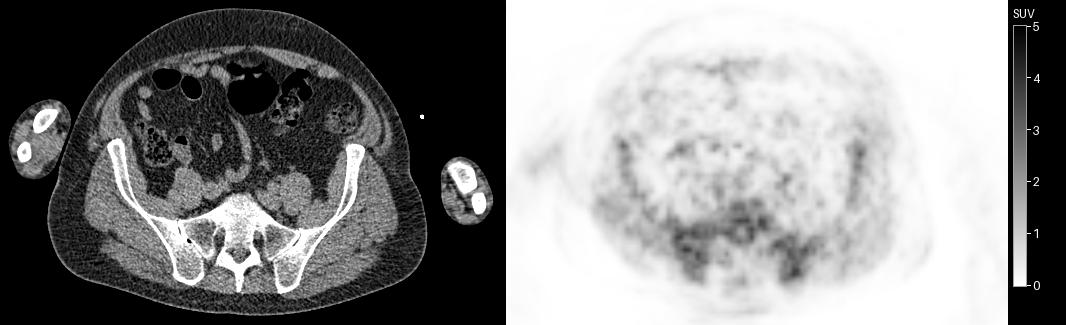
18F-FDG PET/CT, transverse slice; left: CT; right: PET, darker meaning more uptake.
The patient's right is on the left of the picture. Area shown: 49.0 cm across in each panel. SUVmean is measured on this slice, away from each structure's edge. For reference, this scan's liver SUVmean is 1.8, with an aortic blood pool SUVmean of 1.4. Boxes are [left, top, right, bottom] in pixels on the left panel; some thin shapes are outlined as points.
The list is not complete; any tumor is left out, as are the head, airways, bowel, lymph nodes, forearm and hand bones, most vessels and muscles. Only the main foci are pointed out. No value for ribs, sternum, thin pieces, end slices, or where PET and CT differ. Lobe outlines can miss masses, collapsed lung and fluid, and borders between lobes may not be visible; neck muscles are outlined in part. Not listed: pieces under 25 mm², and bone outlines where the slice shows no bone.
Pelvis.
The left iliac artery is at [269, 181, 277, 190]. Right iliac artery at [218, 180, 225, 186]. Left iliac vein [257, 191, 281, 210]: SUVmean 1.1, below the liver. Right iliac vein, [203, 183, 221, 199], SUVmean 1.9, similar to the liver. Left deep back muscles, [245, 268, 271, 293], SUVmean 0.6. Right deep back muscles, [205, 266, 233, 291], SUVmean 0.7. Left gluteus maximus [303, 251, 376, 293]: SUVmean 0.7. The right gluteus maximus is at [100, 240, 170, 283], SUVmean 0.5. Left gluteus medius, outline 369,167 378,169 387,184 393,207 393,225 384,236 355,247 321,267 311,268 311,258 320,244 335,229 347,223 365,202, SUVmean 0.9. The right gluteus medius is at outline 92,174 102,175 117,202 162,243 167,252 165,259 148,256 110,231 95,227 88,219 85,192, SUVmean 1.3. Left gluteus minimus at [349, 186, 364, 214]. Right gluteus minimus at [106, 160, 124, 200]. Left iliopsoas [278, 149, 347, 225]: SUVmean 0.7. Right iliopsoas [128, 158, 202, 216]: SUVmean 0.8. Left ilium outline 351,143 364,147 353,202 314,246 296,287 278,293 274,271 278,257 297,243 300,229 313,229 324,224 342,200 348,180 346,146: SUVmean 2.3. Right ilium, outline 115,138 124,143 128,180 140,205 157,217 176,220 179,234 201,257 204,274 193,285 175,279 172,274 174,266 165,244 151,224 121,194 108,150 108,144, SUVmean 2.4. Sacrum, [178, 195, 299, 285], SUVmean 2.4.